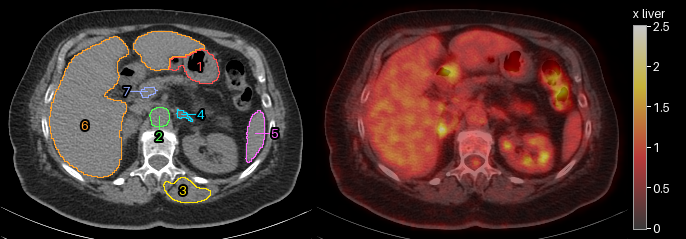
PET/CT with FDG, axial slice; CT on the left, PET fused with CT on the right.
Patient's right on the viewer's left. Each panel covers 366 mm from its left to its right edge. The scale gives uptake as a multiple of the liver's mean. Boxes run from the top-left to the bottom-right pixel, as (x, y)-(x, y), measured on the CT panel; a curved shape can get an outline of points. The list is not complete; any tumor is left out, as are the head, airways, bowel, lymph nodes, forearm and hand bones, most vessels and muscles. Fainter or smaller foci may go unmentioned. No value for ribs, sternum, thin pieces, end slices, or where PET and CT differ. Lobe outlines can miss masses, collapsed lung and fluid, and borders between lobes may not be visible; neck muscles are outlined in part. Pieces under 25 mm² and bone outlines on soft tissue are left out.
Abdomen.
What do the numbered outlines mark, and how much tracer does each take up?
1: stomach with its contents, about 0.7 x liver
2: aorta, about 0.9 x liver
3: left paraspinal muscles, about 0.3 x liver
4: left adrenal
5: spleen, about 0.8 x liver
6: liver, mean uptake on this slice 1.0 times the whole liver's mean
7: portal or splenic vein
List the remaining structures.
Right adrenal: (123, 135)-(130, 143)
Left kidney: (182, 134)-(236, 172); about 1.1 x liver
Pancreas: (140, 76)-(195, 90) and (217, 116)-(231, 129)
IVC: (129, 104)-(144, 115)
Right paraspinal muscles: (104, 180)-(153, 202); about 0.3 x liver
Vertebra: (131, 131)-(184, 180); about 0.9 x liver
Right ribs: (45, 86)-(52, 102) and (42, 118)-(47, 137) and (62, 164)-(82, 180) and (113, 179)-(123, 184)
Left ribs: (262, 94)-(270, 107) and (270, 121)-(274, 137) and (240, 160)-(259, 178) and (194, 178)-(208, 182)